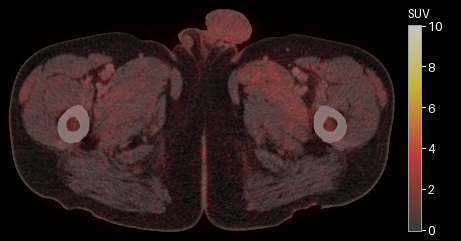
18F-FDG PET/CT, axial view; PET fused with CT.
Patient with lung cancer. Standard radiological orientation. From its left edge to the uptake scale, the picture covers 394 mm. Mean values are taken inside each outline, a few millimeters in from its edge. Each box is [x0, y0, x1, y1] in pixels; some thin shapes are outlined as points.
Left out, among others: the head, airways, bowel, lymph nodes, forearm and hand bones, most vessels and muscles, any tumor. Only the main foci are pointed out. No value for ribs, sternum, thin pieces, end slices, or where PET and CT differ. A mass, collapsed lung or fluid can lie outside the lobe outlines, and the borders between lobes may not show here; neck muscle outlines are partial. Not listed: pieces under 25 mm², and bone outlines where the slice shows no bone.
Level of the upper thighs, below the pelvic bones.
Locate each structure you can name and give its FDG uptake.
Left gluteus maximus [250, 157, 338, 205]: mean SUV 0.5. The right gluteus maximus is at [64, 155, 164, 208], mean SUV 0.5. Left femur, [314, 106, 346, 142], mean SUV 0.9. Right femur, [57, 105, 88, 142], mean SUV 0.9.